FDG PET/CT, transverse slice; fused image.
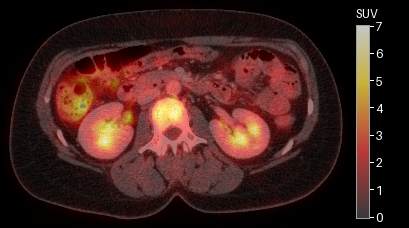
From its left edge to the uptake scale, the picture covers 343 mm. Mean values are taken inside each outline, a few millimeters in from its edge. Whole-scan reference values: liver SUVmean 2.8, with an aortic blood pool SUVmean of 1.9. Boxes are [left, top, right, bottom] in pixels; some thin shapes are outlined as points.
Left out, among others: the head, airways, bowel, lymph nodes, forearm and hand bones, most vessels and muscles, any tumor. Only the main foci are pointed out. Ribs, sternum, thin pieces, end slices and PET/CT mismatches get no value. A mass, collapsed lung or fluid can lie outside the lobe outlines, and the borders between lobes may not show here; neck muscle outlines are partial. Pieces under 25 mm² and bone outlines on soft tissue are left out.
Abdomen.
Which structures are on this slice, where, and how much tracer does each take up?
[{"structure": "left kidney", "location": "[209, 109, 270, 157]", "uptake": "SUVmean 3.3, above the liver"}, {"structure": "right kidney", "location": "[78, 103, 133, 159]", "uptake": "SUVmean 3.1, similar to the liver"}, {"structure": "aorta", "location": "[166, 81, 180, 94]"}, {"structure": "inferior vena cava", "location": "[137, 89, 159, 103]"}, {"structure": "left deep back muscles", "location": "[181, 146, 237, 191]", "uptake": "SUVmean 0.8"}, {"structure": "right deep back muscles", "location": "[112, 155, 173, 194]", "uptake": "SUVmean 0.8"}, {"structure": "left psoas", "location": "[191, 107, 208, 136]", "uptake": "SUVmean 0.7"}, {"structure": "right psoas", "location": "[137, 112, 150, 143]", "uptake": "SUVmean 0.9"}, {"structure": "vertebrae (parts of two levels)", "location": "outline 166,98 182,103 191,132 205,142 189,145 183,139 176,143 174,151 167,142 160,144 159,154 150,148 138,151 154,137 152,107 and [161, 144, 165, 152]", "uptake": "SUVmean 4.4"}, {"structure": "right rib", "location": "[57, 130, 65, 145]"}, {"structure": "left ribs", "location": "[308, 100, 313, 112] and [283, 140, 291, 152]"}]
Increased uptake in or close to the left kidney lies at [232, 132, 246, 145] and [249, 125, 258, 135]; brightest of these: peak SUV 6.0 in this picture. On PET there is increased uptake at [73, 97, 87, 115], [96, 121, 116, 147] and [126, 114, 131, 121], in or next to the right kidney (highest among them: peak SUV 6.7 in this picture).